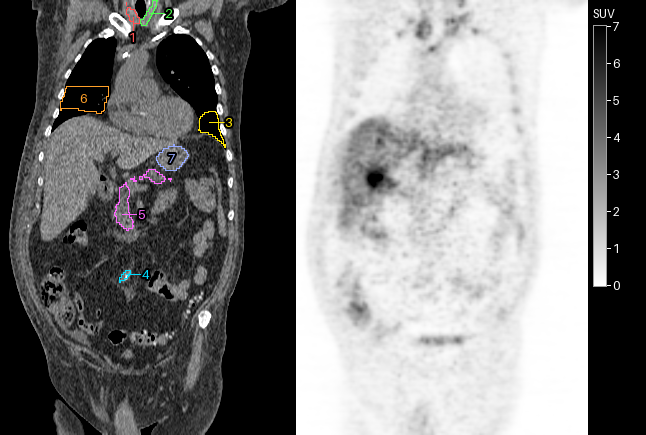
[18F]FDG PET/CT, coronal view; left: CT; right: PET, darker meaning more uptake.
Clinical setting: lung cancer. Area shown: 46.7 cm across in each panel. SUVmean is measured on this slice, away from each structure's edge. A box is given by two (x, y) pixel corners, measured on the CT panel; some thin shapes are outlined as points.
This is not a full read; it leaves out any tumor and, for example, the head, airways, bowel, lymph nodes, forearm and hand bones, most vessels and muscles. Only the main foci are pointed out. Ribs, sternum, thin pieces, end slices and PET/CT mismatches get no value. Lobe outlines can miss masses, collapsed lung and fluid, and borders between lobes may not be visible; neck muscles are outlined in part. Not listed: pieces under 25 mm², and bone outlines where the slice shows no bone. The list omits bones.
The plane lies in the middle of the trunk.
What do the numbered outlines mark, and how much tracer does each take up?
1: right thyroid lobe, SUVmean 1.5
2: left thyroid lobe, SUVmean 1.2
3: left lower lobe, SUVmean 0.4
4: right iliac artery
5: pancreas, SUVmean 1.5
6: right middle lobe, SUVmean 0.5
7: stomach, SUVmean 1.9
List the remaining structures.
Liver: (40, 116)-(172, 239); SUVmean 2.9 outside the focus
Right lower lobe: outline (62, 109) (77, 109) (86, 113) (68, 117) (52, 128)
Left upper lobe: (156, 34)-(216, 117); SUVmean 0.4
Right upper lobe: (66, 37)-(115, 85); SUVmean 0.3
Myocardium: (145, 96)-(193, 138); SUVmean 1.2
Right atrium: (105, 92)-(129, 126); SUVmean 1.5
Left ventricle: (157, 101)-(187, 132); SUVmean 1.3
Right ventricle: (125, 114)-(155, 136); SUVmean 1.6
Aorta: (115, 51)-(148, 108); SUVmean 1.3
Portal and splenic vein: (126, 178)-(148, 190) and (111, 150)-(118, 155)
Main pulmonary artery: (138, 77)-(157, 102); SUVmean 1.4
Left iliopsoas: (192, 337)-(195, 344)
There is a focus of increased uptake in the liver (peak above SUV 7, the top of the scale), at (69, 167)-(97, 190).